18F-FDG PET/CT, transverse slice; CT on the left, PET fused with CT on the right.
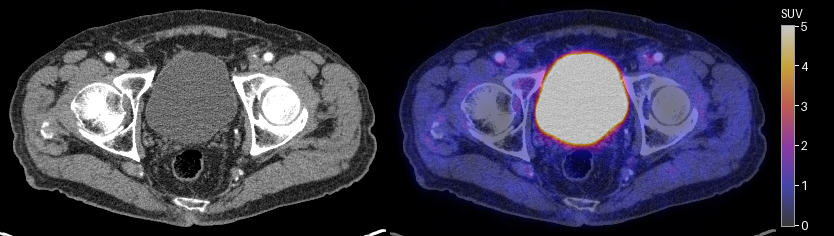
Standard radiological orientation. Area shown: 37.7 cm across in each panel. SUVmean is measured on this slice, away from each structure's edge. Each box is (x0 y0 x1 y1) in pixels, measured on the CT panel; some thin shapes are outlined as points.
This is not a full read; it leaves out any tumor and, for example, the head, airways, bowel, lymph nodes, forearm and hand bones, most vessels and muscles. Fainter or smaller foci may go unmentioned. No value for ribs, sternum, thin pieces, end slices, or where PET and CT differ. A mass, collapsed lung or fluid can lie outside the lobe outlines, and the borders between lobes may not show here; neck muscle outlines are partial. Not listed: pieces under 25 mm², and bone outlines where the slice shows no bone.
Pelvis.
Structures:
- Urinary bladder: (146 51 236 140); peak over SUV 5, where the scale ends
- Left external iliac or femoral artery: (263 52 273 62)
- Right femoral artery: (105 52 114 62)
- Left external iliac or femoral vein: (249 56 264 71)
- Right femoral vein: (115 58 128 69)
- Left gluteus maximus: (220 146 351 206); SUVmean about 0.8
- Right gluteus maximus: outline 40,153 93,156 142,184 161,200 162,206 159,209 146,208 90,183 49,174 37,165 35,158; SUVmean about 0.7
- Left gluteus medius: (309 92 356 148); SUVmean about 0.9
- Right gluteus medius: (25 101 51 148); SUVmean about 0.8
- Left gluteus minimus: outline 328,81 336,87 330,111 311,134 302,135 322,105; SUVmean about 0.8
- Left iliopsoas: (268 55 310 77); SUVmean about 0.9
- Right iliopsoas: (77 60 107 75); SUVmean about 0.8
- Left hip bone around the acetabulum: (232 73 307 154); SUVmean about 0.6
- Right hip bone around the acetabulum: outline 154,69 153,79 137,103 134,143 139,160 109,151 88,139 86,132 99,133 113,127 126,106 126,101 122,102 111,86 115,86 115,78 125,73; SUVmean about 0.8
- Coccyx or lowest sacrum: (175 198 205 209)
- Left femur: (261 87 301 124); SUVmean about 0.3
- Right femur: (70 82 125 134) and (42 130 51 137); SUVmean about 0.4